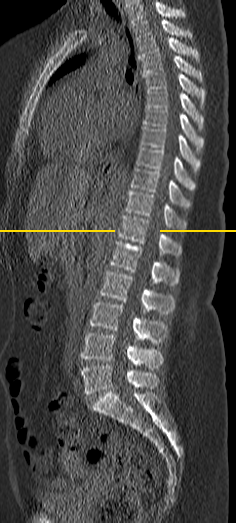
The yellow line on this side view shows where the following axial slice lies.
Level: T12.
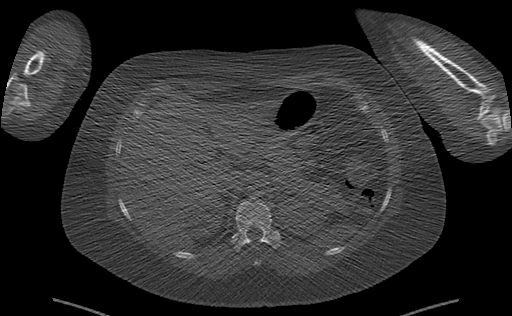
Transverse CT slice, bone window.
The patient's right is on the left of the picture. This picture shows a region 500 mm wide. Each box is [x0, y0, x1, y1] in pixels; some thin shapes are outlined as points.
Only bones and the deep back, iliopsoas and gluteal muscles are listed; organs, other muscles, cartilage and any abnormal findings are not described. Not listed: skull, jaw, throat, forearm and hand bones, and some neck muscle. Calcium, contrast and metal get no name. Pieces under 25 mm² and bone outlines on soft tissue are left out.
| Structure | Location |
|---|---|
| T12 | [234, 200, 279, 250] |
| left rib 8 | [361, 103, 368, 111] |
| left rib 9 | [381, 129, 388, 139] |
| left rib 10 | [381, 188, 391, 210] |
| left rib 11 | [326, 246, 344, 253] |
| left rib 12 | [273, 231, 280, 239] |
| right rib 9 | [115, 140, 120, 151] |
| right rib 10 | [118, 199, 130, 219] |
| right rib 11 | [174, 251, 193, 258] |
| right rib 12 | [231, 233, 237, 241] |
| left humerus | [480, 100, 505, 144] |
| left paraspinal muscles | [261, 246, 314, 273] |
| right paraspinal muscles | [197, 248, 251, 275] |